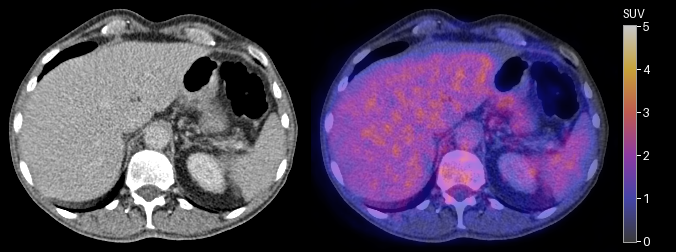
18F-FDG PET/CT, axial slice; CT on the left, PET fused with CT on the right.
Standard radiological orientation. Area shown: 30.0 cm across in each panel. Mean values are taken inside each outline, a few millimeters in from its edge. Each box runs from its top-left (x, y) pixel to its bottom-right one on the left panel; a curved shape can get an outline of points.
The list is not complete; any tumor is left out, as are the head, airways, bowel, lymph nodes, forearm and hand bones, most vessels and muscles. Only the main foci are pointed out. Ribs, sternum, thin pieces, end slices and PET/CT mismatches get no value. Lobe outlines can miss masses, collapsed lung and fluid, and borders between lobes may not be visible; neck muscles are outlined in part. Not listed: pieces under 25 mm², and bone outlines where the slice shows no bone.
Lower chest and upper abdomen.
[{"structure": "left adrenal gland", "location": "(182, 135) to (199, 148)"}, {"structure": "left kidney", "location": "(186, 152) to (224, 192)", "uptake": "SUVmean 1.5"}, {"structure": "liver", "location": "(22, 41) to (205, 202)", "uptake": "SUVmean 2.0"}, {"structure": "right lower lobe", "location": "(43, 50) to (70, 72) and (97, 201) to (108, 206)"}, {"structure": "right middle lobe", "location": "(66, 43) to (94, 55)"}, {"structure": "spleen", "location": "(229, 113) to (284, 199)", "uptake": "SUVmean 1.7"}, {"structure": "stomach", "location": "(180, 55) to (225, 131)", "uptake": "SUVmean 1.0"}, {"structure": "aorta", "location": "(143, 124) to (170, 148)", "uptake": "SUVmean 1.7"}, {"structure": "inferior vena cava", "location": "(122, 123) to (130, 131)"}, {"structure": "portal and splenic vein", "location": "(222, 141) to (244, 148)"}, {"structure": "left deep back muscles", "location": "(154, 207) to (214, 231)", "uptake": "SUVmean 0.8"}, {"structure": "right deep back muscles", "location": "(85, 209) to (142, 231)", "uptake": "SUVmean 0.8"}, {"structure": "vertebra", "location": "(126, 150) to (173, 189) and outline (132, 195) (139, 196) (148, 203) (155, 198) (164, 200) (162, 205) (155, 205) (151, 209) (150, 219) (153, 228) (146, 226) (148, 220) (146, 219) (145, 207) (141, 203) (135, 203)", "uptake": "SUVmean 2.2"}, {"structure": "right ribs", "location": "(43, 50) to (57, 62) and (28, 76) to (36, 89) and (14, 113) to (21, 131) and (20, 161) to (30, 182) and (106, 201) to (117, 208) and (57, 209) to (74, 217)"}, {"structure": "left ribs", "location": "(254, 50) to (265, 63) and (274, 83) to (279, 95) and (282, 113) to (287, 125) and (277, 159) to (285, 178) and (179, 199) to (191, 208) and (226, 207) to (244, 217)"}]